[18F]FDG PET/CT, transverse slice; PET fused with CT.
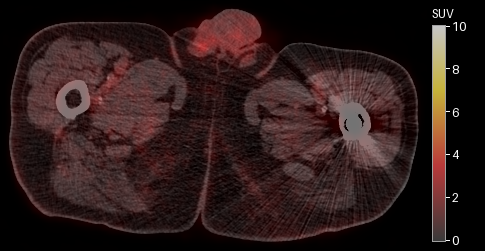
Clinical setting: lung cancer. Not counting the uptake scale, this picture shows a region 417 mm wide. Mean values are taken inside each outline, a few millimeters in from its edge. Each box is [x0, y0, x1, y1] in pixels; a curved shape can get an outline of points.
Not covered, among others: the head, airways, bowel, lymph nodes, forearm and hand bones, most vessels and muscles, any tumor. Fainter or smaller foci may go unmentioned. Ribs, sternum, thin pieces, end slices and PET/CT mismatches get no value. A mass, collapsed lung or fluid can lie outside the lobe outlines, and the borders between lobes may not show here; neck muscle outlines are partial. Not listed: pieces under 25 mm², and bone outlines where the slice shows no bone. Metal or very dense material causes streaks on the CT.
Level of the upper thighs, below the pelvic bones.
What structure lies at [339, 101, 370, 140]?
Left femur, SUVmean 0.2.
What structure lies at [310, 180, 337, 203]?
Left gluteus maximus.
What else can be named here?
Right femur: [56, 80, 89, 118]; SUVmean 0.6
Right gluteus maximus: [58, 139, 134, 204]; SUVmean 0.7